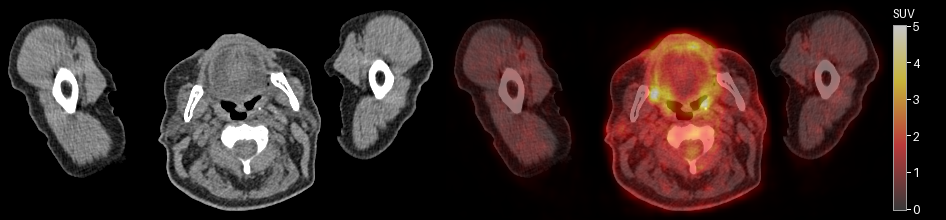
FDG PET/CT, axial view; CT on the left, PET fused with CT on the right.
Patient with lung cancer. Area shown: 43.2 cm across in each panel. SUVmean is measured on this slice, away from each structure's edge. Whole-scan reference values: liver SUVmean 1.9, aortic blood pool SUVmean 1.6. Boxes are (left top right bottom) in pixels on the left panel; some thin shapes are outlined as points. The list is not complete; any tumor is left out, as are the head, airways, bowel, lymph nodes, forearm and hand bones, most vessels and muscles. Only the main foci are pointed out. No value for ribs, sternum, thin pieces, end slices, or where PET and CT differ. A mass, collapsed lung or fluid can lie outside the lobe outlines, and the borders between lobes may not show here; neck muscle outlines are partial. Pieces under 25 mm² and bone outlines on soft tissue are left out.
Level of the upper cervical spine.
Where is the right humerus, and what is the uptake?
At (53 69 78 114); SUVmean about 0.6.
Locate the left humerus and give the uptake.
At (369 60 393 99); SUVmean about 0.6.
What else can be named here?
Cervical vertebra: (222 124 268 149) and (242 160 249 173); SUVmean about 2.2
There is a focus of increased uptake at the level of the upper neck, right of the midline, in front of the spine (peak over SUV 5, where the scale ends), at (202 73 227 113). Focal uptake at the level of the upper neck, left of the midline, in front of the spine, at (242 69 273 115): peak SUV 4.7 in this picture. A focus of increased uptake lies at the level of the upper neck, over 4 cm in front of the spine, near the midline, at (217 40 267 59); peak SUV 4.2 in this picture.